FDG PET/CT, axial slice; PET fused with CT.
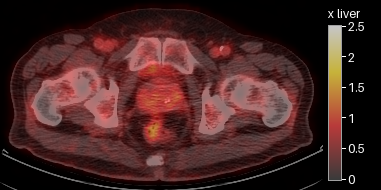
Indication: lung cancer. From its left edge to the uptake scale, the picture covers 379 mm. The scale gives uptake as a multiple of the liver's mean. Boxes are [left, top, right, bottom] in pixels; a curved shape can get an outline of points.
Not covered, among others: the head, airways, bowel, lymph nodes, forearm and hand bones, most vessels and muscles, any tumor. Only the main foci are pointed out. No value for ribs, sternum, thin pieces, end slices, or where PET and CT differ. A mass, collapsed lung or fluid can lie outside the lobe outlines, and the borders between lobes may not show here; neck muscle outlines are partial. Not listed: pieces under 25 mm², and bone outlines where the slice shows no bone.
Pelvis.
Outlined structures:
- Left femoral artery: [220, 46, 229, 55]
- Right femoral artery: [94, 39, 102, 48]
- Left femoral vein: [209, 47, 220, 57]
- Right femoral vein: [103, 41, 113, 51]
- Left gluteus maximus: [173, 130, 288, 168]; mean uptake 0.3 times the liver's
- Right gluteus maximus: [30, 126, 137, 166]; mean uptake 0.3 times the liver's
- Left iliopsoas: [228, 56, 259, 76]; mean uptake 0.3 times the liver's
- Right iliopsoas: [69, 48, 95, 62]; mean uptake 0.4 times the liver's
- Left ischium: [199, 87, 233, 134]; mean uptake 0.5 times the liver's
- Left pubic bone: [162, 38, 196, 73]; mean uptake 0.5 times the liver's
- Right ischium: [85, 81, 118, 127]; mean uptake 0.6 times the liver's
- Right pubic bone: [125, 38, 160, 70]; mean uptake 0.6 times the liver's
- Coccyx or lowest sacrum: [147, 156, 162, 165]
- Left femur: [219, 74, 291, 126]; mean uptake 0.3 times the liver's
- Right femur: [32, 67, 101, 125]; mean uptake 0.4 times the liver's